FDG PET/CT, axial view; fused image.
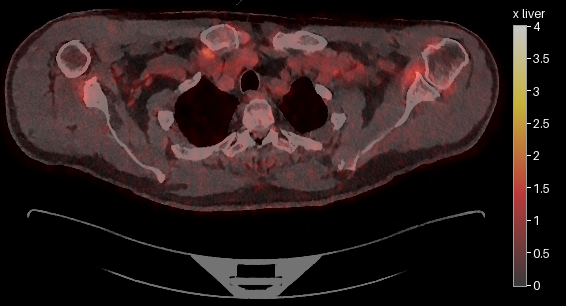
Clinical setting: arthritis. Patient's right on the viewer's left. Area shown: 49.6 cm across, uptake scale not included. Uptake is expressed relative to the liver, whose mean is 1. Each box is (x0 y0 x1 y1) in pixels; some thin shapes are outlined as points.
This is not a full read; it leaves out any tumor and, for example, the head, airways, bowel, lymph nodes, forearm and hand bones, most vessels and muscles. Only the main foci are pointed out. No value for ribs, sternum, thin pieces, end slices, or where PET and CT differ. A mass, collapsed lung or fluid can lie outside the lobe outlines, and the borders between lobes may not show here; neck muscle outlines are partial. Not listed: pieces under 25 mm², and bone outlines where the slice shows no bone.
The slice passes through the thoracic inlet.
[{"structure": "left upper lobe", "location": "(279 77 329 136)", "uptake": "mean uptake 0.2 times the liver's"}, {"structure": "right upper lobe", "location": "(173 78 238 148)", "uptake": "mean uptake 0.2 times the liver's"}, {"structure": "left deep back muscles", "location": "(264 147 293 174)", "uptake": "mean uptake 0.4 times the liver's"}, {"structure": "right deep back muscles", "location": "(223 149 256 177)", "uptake": "mean uptake 0.4 times the liver's"}, {"structure": "left clavicle", "location": "(273 31 326 50)", "uptake": "mean uptake 0.4 times the liver's"}, {"structure": "right clavicle", "location": "(201 25 238 48)", "uptake": "mean uptake 0.5 times the liver's"}, {"structure": "left humerus", "location": "(424 38 467 90)", "uptake": "mean uptake 0.4 times the liver's"}, {"structure": "right humerus", "location": "(57 40 89 77)", "uptake": "mean uptake 0.4 times the liver's"}, {"structure": "left scapula", "location": "outline 418,72 440,91 438,96 419,102 400,126 385,134 357,161 354,169 341,168 342,161 352,164 371,143 398,123 407,108 407,94", "uptake": "mean uptake 0.5 times the liver's"}, {"structure": "right scapula", "location": "outline 92,80 105,95 109,123 115,136 136,160 160,172 162,182 148,168 135,162 116,142 103,113 86,107 84,88", "uptake": "mean uptake 0.4 times the liver's"}, {"structure": "vertebrae (parts of two levels)", "location": "(242 100 274 126) and outline 247,129 251,129 249,137 256,147 262,146 271,129 282,140 289,141 294,150 279,150 267,145 262,146 260,151 245,148 227,156 229,147 237,143", "uptake": "mean uptake 0.6 times the liver's"}, {"structure": "right ribs", "location": "(178 72 200 91) and (158 112 173 129) and outline 239,128 238,135 228,146 223,150 213,149 205,157 184,158 175,154 172,149 172,146 208,149"}, {"structure": "left ribs", "location": "(315 84 331 98) and (332 113 345 128) and outline 277,129 318,142 320,149 296,146"}]
Focal uptake in the lower neck or upper chest, right of the midline, next to the right clavicle, at (203 49 214 58): peak uptake 1.9 times the liver's mean. A focus of increased uptake lies at the level of the lower neck or upper chest, 15 cm left of the midline, next to the left scapula, at (408 67 419 80); peak uptake 1.7 times the liver's mean.